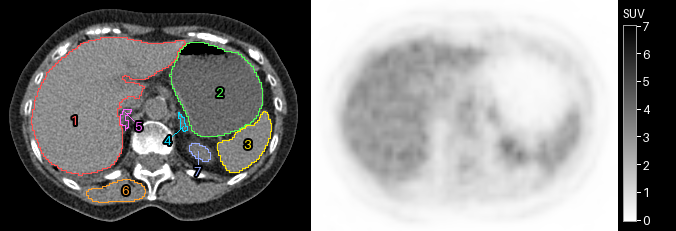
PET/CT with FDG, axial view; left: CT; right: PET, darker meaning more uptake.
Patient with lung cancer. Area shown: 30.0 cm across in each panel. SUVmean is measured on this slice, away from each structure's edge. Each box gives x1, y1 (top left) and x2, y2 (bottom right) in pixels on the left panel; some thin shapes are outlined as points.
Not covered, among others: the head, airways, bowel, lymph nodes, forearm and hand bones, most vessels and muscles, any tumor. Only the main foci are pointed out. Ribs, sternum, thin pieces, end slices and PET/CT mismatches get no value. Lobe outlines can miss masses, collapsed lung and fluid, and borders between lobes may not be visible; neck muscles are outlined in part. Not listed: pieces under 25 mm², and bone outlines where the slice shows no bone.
Abdomen.
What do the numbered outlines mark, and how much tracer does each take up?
1: liver, SUVmean 2.6
2: stomach, SUVmean 0.4, well below the liver
3: spleen, SUVmean 2.3, similar to the liver
4: left adrenal gland
5: right adrenal gland
6: right deep back muscles, SUVmean 0.8
7: left kidney, SUVmean 3.0, above the liver
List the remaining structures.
Aorta: x1=145 y1=97 x2=168 y2=119; SUVmean 2.3, similar to the liver
Inferior vena cava: x1=120 y1=97 x2=137 y2=107
Left deep back muscles: x1=160 y1=176 x2=219 y2=202; SUVmean 0.9
Vertebrae (parts of two levels): x1=132 y1=122 x2=171 y2=153 and x1=134 y1=165 x2=141 y2=176 and x1=165 y1=165 x2=173 y2=178 and x1=137 y1=169 x2=168 y2=199; SUVmean 1.6
Right ribs: x1=52 y1=48 x2=65 y2=59 and x1=35 y1=74 x2=42 y2=84 and x1=25 y1=100 x2=31 y2=113 and x1=31 y1=142 x2=42 y2=162 and x1=106 y1=171 x2=119 y2=178 and x1=65 y1=179 x2=79 y2=188
Left ribs: x1=251 y1=52 x2=262 y2=64 and x1=268 y1=76 x2=274 y2=85 and x1=275 y1=99 x2=281 y2=110 and x1=269 y1=136 x2=278 y2=153 and x1=186 y1=169 x2=202 y2=176 and x1=228 y1=174 x2=245 y2=184